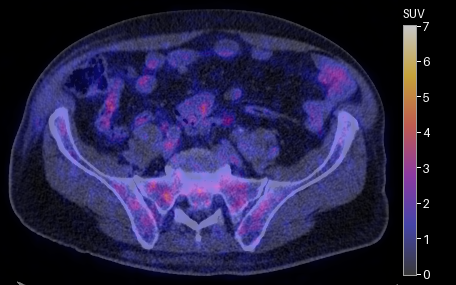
FDG PET/CT, transverse slice; PET fused with CT.
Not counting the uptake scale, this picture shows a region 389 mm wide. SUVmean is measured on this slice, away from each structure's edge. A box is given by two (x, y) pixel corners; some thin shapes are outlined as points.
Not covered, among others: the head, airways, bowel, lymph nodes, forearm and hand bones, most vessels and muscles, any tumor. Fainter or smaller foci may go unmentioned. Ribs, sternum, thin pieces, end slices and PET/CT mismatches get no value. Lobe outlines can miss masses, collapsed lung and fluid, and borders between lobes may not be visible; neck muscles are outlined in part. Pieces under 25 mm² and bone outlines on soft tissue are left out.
Pelvis.
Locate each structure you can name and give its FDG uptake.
The left iliac artery is at (230, 129)-(246, 140). Right iliac artery: (167, 125)-(179, 140). Left iliac vein, (213, 142)-(241, 163), SUVmean about 1.4. The right iliac vein is at (160, 139)-(173, 157). Left deep back muscles, (205, 227)-(233, 252), SUVmean about 0.9. Right deep back muscles, (160, 224)-(192, 252), SUVmean about 0.9. Left gluteus maximus (267, 221)-(313, 246): SUVmean about 0.6. Right gluteus maximus, (94, 219)-(130, 241), SUVmean about 0.6. Left gluteus medius outline (357, 144) (363, 150) (364, 175) (361, 188) (352, 198) (286, 223) (274, 221) (291, 199) (340, 172): SUVmean about 0.8. Right gluteus medius, outline (47, 144) (80, 175) (113, 196) (124, 210) (124, 218) (113, 220) (105, 217) (53, 188) (43, 171) (43, 147), SUVmean about 0.7. Left psoas, (237, 129)-(276, 166), SUVmean about 1.1. Left iliacus, outline (333, 127) (335, 134) (329, 154) (316, 168) (295, 178) (274, 175) (274, 169) (296, 161) (320, 144), SUVmean about 0.7. The right psoas is at (125, 124)-(161, 163), SUVmean about 0.8. Right iliacus, outline (76, 136) (97, 152) (129, 165) (130, 171) (114, 174) (99, 168) (80, 151), SUVmean about 0.7. Left ilium, outline (339, 110) (349, 113) (356, 121) (343, 160) (320, 180) (290, 195) (273, 213) (252, 251) (245, 251) (236, 238) (240, 222) (264, 194) (270, 179) (298, 181) (328, 157) (336, 135), SUVmean about 1.6. Right ilium, outline (60, 105) (67, 107) (76, 148) (91, 164) (111, 176) (136, 176) (136, 189) (152, 213) (158, 230) (152, 248) (144, 248) (137, 240) (127, 210) (107, 185) (83, 171) (60, 151) (50, 129) (50, 116), SUVmean about 1.7. Sacrum (136, 165)-(266, 223) and outline (176, 209) (181, 210) (197, 224) (219, 210) (223, 223) (213, 223) (200, 228) (198, 234) (201, 237) (196, 240) (195, 229) (174, 220): SUVmean about 2.0.